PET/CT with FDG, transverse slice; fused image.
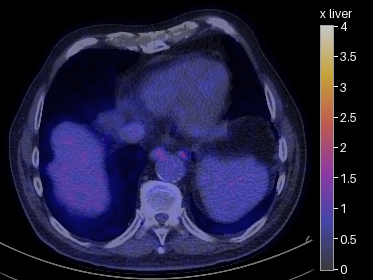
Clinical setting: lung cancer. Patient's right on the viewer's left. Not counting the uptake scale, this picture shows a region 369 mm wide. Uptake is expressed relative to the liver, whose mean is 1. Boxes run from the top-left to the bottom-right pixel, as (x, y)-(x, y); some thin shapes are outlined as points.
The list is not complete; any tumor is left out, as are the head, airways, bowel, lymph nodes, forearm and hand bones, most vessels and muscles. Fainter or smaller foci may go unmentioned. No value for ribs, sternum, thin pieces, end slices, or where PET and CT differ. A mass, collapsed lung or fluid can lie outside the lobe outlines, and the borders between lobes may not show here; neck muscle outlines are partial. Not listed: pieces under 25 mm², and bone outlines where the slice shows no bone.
Lower chest and upper abdomen.
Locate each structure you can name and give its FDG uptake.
Anatomy and uptake:
Liver: (48, 123)-(107, 213) and (103, 117)-(119, 125); here 0.9 times the whole liver's mean
Lower lobe of the left lung: outline (273, 192) (270, 204) (261, 217) (235, 232) (204, 231) (191, 212) (192, 202) (198, 212) (212, 222) (233, 224) (257, 208)
Lower lobe of the right lung: outline (49, 128) (47, 142) (51, 158) (44, 165) (43, 172) (48, 179) (49, 194) (58, 209) (72, 219) (98, 219) (106, 214) (114, 201) (108, 169) (109, 158) (113, 152) (123, 147) (138, 146) (142, 149) (144, 166) (138, 174) (133, 212) (119, 235) (107, 240) (89, 239) (67, 230) (54, 217) (44, 196) (40, 173) (40, 132); about 0.5 x liver
Middle lobe of the right lung: (40, 50)-(137, 131); about 0.2 x liver
Upper lobe of the left lung: (226, 36)-(268, 116); about 0.2 x liver
Spleen: (196, 156)-(267, 221); about 0.8 x liver
Heart muscle: (172, 62)-(230, 141)
Left ventricle: (194, 68)-(224, 120); about 0.6 x liver
Right ventricle: (137, 58)-(207, 116); about 0.6 x liver
Aorta: (155, 154)-(184, 181); about 0.8 x liver
IVC: (118, 123)-(144, 142); about 0.8 x liver
Left paraspinal muscles: (167, 233)-(210, 253); about 0.4 x liver
Right paraspinal muscles: (120, 233)-(156, 253); about 0.5 x liver
Sternum: (144, 39)-(167, 52)
Vertebrae (parts of two levels): (136, 181)-(180, 237) and (154, 229)-(168, 243)
Right ribs: (35, 98)-(42, 131) and (33, 148)-(38, 167) and (34, 178)-(42, 195) and outline (139, 210) (142, 219) (136, 230) (120, 243) (107, 246) (130, 227) and (50, 218)-(88, 246)
Left ribs: (265, 88)-(274, 117) and (279, 139)-(286, 160) and (277, 175)-(284, 193) and outline (182, 210) (196, 228) (209, 236) (209, 240) (199, 237) (185, 226) (180, 216) and (235, 218)-(265, 241)